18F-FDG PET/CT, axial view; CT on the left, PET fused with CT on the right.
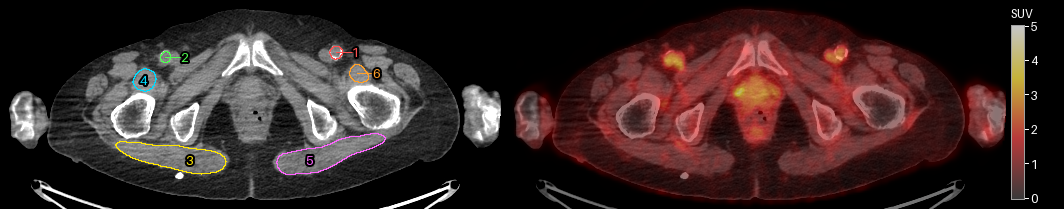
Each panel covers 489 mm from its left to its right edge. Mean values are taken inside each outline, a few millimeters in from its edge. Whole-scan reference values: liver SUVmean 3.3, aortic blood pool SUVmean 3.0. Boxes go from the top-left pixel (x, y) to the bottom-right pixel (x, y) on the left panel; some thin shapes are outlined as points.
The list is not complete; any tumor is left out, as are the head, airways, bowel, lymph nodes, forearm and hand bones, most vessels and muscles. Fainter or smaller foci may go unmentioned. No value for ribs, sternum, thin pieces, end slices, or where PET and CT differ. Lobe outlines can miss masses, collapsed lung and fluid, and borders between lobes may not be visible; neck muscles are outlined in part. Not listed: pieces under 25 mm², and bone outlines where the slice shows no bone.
The slice passes through the pelvis.
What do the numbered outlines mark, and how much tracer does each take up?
1: left femoral artery
2: right femoral artery
3: right gluteus maximus, SUVmean 0.9
4: right iliopsoas, SUVmean 0.9
5: left gluteus maximus, SUVmean 0.8
6: left iliopsoas, SUVmean 1.0
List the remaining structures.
Left femoral vein: (322, 51) to (328, 57)
Left ischium: (307, 100) to (335, 140); SUVmean 1.2
Left pubic bone: (252, 39) to (281, 75); SUVmean 1.2
Right ischium: (170, 103) to (198, 141); SUVmean 1.2
Right pubic bone: (223, 40) to (249, 76); SUVmean 1.4
Left femur: (347, 84) to (400, 128); SUVmean 0.5
Right femur: (111, 93) to (154, 138); SUVmean 0.6